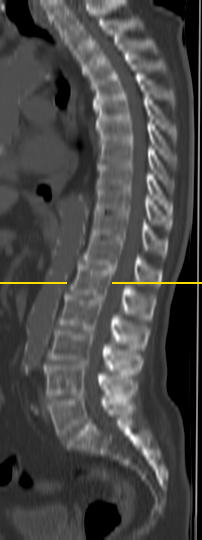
The yellow line on this side view shows where the following axial slice lies.
Level: L1.
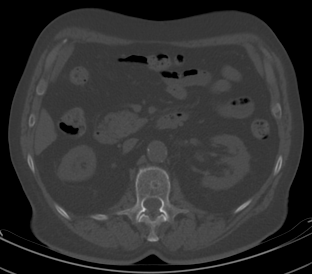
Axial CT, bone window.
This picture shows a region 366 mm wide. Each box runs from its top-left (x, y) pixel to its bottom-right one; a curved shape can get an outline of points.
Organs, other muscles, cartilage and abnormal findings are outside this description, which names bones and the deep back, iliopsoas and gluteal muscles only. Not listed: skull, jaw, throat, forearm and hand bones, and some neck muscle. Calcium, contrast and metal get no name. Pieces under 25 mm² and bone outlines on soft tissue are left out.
The part of T12 is at outline (142, 214) (146, 215) (151, 221) (154, 221) (161, 214) (165, 217) (164, 221) (154, 227) (157, 240) (148, 240) (150, 227) (145, 222) (138, 221). The L1 vertebra is at outline (148, 167) (162, 169) (167, 174) (168, 202) (178, 209) (186, 210) (178, 212) (172, 222) (159, 210) (162, 203) (156, 197) (148, 197) (143, 201) (145, 210) (139, 214) (135, 223) (126, 214) (117, 213) (136, 204) (136, 177) (141, 169). Left 9th rib: (273, 107) to (281, 117). The left 10th rib is at (274, 156) to (282, 174). The left 11th rib is at (235, 200) to (250, 212). Right 9th rib: (29, 114) to (34, 126). Right 10th rib: (27, 155) to (33, 172). Right 11th rib: (54, 204) to (68, 218). Right 12th rib: (91, 214) to (107, 219). The left deep back muscles are at (161, 215) to (220, 248). Right deep back muscles: (79, 221) to (144, 247). The left psoas is at (176, 189) to (178, 197). Right psoas at (124, 192) to (131, 202).